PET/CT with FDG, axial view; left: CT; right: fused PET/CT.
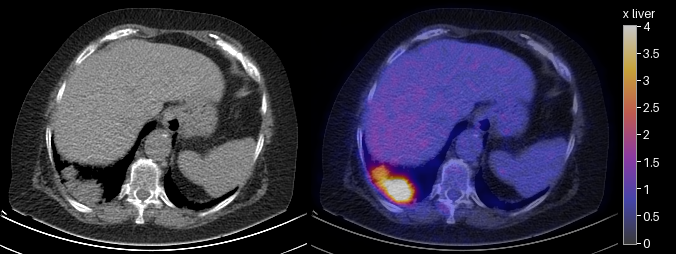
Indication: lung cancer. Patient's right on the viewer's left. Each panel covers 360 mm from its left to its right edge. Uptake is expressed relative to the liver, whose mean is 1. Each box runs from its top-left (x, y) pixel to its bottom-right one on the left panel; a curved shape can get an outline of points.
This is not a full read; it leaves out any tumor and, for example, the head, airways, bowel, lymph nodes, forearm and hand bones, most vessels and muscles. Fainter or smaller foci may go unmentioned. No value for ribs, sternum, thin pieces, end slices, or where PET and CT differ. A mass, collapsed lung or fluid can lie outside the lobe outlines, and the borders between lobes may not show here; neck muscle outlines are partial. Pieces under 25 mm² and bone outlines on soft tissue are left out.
Lower chest and upper abdomen.
The liver is at (54, 40) to (223, 162), mean uptake on this slice 0.9 times the whole liver's mean. The left lower lobe is at outline (166, 174) (169, 174) (175, 187) (188, 201) (202, 205) (202, 208) (193, 209) (186, 205) (179, 207) (174, 204) (165, 191) and (205, 192) to (231, 207). The right lower lobe is at outline (137, 141) (118, 193) (106, 200) (106, 185) (95, 172) (87, 171) (85, 166) (118, 162) (134, 148) and (139, 122) to (154, 138) and (52, 145) to (61, 164). Spleen (178, 137) to (255, 195): mean uptake 0.8 times the liver's. Stomach, (175, 99) to (216, 138), mean uptake 0.8 times the liver's. The aorta is at (144, 130) to (170, 159), mean uptake 0.8 times the liver's. Inferior vena cava: (143, 112) to (155, 120). Left deep back muscles, (145, 208) to (186, 226), mean uptake 0.3 times the liver's. The right deep back muscles are at (100, 205) to (135, 221), mean uptake 0.6 times the liver's. Vertebrae (parts of two levels), (128, 160) to (161, 207) and (136, 204) to (145, 223), mean uptake 0.8 times the liver's. The right ribs are at (76, 50) to (89, 63) and (57, 83) to (64, 101) and (46, 129) to (51, 160) and (118, 186) to (128, 199) and (70, 200) to (91, 212). Left ribs at (240, 55) to (259, 81) and (262, 96) to (265, 113) and (254, 136) to (263, 159) and (159, 189) to (172, 205) and (201, 195) to (235, 216).
Increased uptake in the chest, right of the midline, next to the right lower lobe covers (59, 165) to (106, 204) (peak over 4 x liver, where the scale ends).